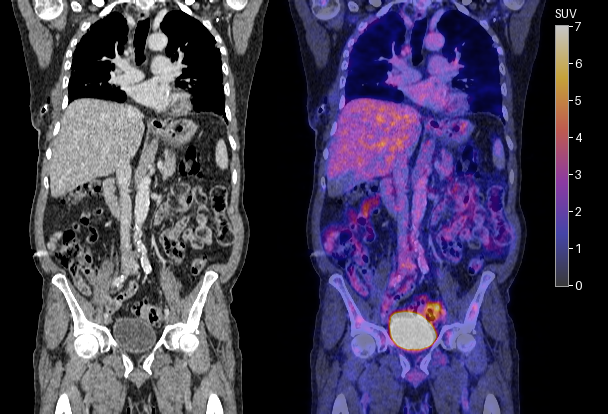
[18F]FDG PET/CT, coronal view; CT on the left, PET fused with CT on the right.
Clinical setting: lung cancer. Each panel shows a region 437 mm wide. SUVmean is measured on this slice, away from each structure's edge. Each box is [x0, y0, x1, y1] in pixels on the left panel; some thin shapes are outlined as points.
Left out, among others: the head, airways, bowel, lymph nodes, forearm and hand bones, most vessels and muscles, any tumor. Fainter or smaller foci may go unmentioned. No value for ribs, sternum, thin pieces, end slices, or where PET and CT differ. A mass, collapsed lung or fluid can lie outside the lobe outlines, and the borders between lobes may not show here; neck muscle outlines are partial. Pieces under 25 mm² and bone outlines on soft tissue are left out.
The plane lies in the middle of the trunk.
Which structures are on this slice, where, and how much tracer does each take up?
Outlined structures:
Bladder: [113, 318, 155, 351]; peak above the display maximum of SUV 7
Liver: [49, 99, 143, 196]; mean SUV 2.8
Lower lobe of the left lung: [193, 94, 224, 110]; mean SUV 0.7
Lower lobe of the right lung: [68, 88, 125, 102]
Middle lobe of the right lung: [68, 77, 116, 95]; mean SUV 0.9
Upper lobe of the left lung: [160, 11, 222, 102] and [214, 105, 223, 111]; mean SUV 0.8
Upper lobe of the right lung: [70, 13, 127, 78]; mean SUV 1.0
Pancreas: [160, 155, 175, 179]; mean SUV 2.1
Spleen: [215, 139, 226, 168]
Stomach with its contents: [158, 120, 196, 145]; mean SUV 1.9
Heart muscle: [172, 94, 188, 113]; mean SUV 1.9
Left atrium: [130, 81, 169, 108]; mean SUV 2.5
Aorta: [133, 172, 150, 224] and [148, 34, 167, 50]; mean SUV 2.4
Left common iliac artery: [140, 249, 151, 273]; mean SUV 2.4
Left iliac artery: [164, 307, 168, 314]
Right iliac artery: [112, 275, 125, 286]
Right external iliac artery: [104, 313, 106, 316]
Left common iliac vein: [130, 260, 139, 276]
Left external iliac or femoral vein: [165, 315, 168, 323]
Right common iliac vein: [119, 260, 129, 273]; mean SUV 3.1
Right external iliac vein: [104, 317, 111, 323]
IVC: [116, 152, 130, 256] and [127, 107, 141, 121]; mean SUV 2.0
Portal or splenic vein: [157, 161, 163, 168]
Pulmonary artery: [115, 66, 141, 83] and [152, 58, 171, 76]; mean SUV 2.0
Left gluteus medius: [214, 292, 226, 327]; mean SUV 0.8
Right gluteus medius: [44, 296, 57, 336]; mean SUV 0.7
Left gluteus minimus: [203, 288, 216, 334]; mean SUV 0.7
Right gluteus minimus: [55, 288, 68, 334]; mean SUV 0.7
Left iliopsoas muscle: [160, 268, 201, 321] and [190, 345, 208, 374]; mean SUV 0.9
Right iliopsoas muscle: outline 109,257 112,260 111,278 109,279 101,307 101,319 99,323 93,323 83,312 71,291 71,287 80,296 90,300 93,297 97,272 102,262 and [69, 362, 83, 377]; mean SUV 1.0
Left pelvic bone around the acetabulum: outline 209,270 212,270 216,276 205,294 196,329 186,329 182,332 179,335 181,338 178,339 176,347 169,349 162,344 156,346 168,324 175,324 176,322 184,324 187,321 190,309 202,289 204,275; mean SUV 1.7
Left pubis: [143, 354, 153, 374]
Right iliac bone and acetabulum: outline 55,274 64,275 66,284 78,303 83,316 93,324 104,326 111,335 115,343 114,346 109,347 106,351 101,351 99,343 97,344 92,336 74,334 73,315 65,294 51,280; mean SUV 1.8
Right pubis: [122, 356, 132, 377]
Left clavicle: [186, 0, 193, 3]
Right clavicle: [92, 0, 103, 6]
Left femur: [180, 333, 198, 353] and [206, 392, 222, 413]; mean SUV 0.9
Right femur: [74, 333, 97, 359] and [55, 392, 70, 413]; mean SUV 1.0
Left humerus: [226, 0, 246, 8]; mean SUV 0.6
Right humerus: [35, 0, 62, 20]; mean SUV 0.7
Right scapula: [71, 2, 79, 10]
Vertebra: [136, 0, 153, 8]
Right ribs: [118, 0, 134, 3] and [100, 2, 114, 14] and [81, 22, 89, 29] and [71, 39, 76, 46] and [66, 51, 71, 57] and [65, 62, 69, 68] and [62, 77, 67, 87] and [62, 96, 66, 108] and [53, 124, 59, 134] and [46, 148, 49, 156] and [44, 176, 47, 186]
Left ribs: [155, 0, 164, 3] and [179, 4, 190, 14] and [202, 21, 210, 29] and [215, 36, 220, 42] and [220, 47, 224, 53] and [222, 64, 226, 74] and [225, 84, 228, 95] and [225, 107, 229, 121] and [229, 135, 235, 149] and [233, 169, 235, 183]
On PET there is increased uptake at [112, 302, 164, 349], in or next to the bladder (peak above the display maximum of SUV 7).
There is increased uptake outside the named organs at [87, 206, 90, 209] (SUV up to 4.2 here). Uptake is also increased at [161, 303, 164, 308] (SUV up to 5.2 here).